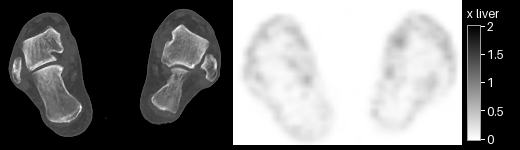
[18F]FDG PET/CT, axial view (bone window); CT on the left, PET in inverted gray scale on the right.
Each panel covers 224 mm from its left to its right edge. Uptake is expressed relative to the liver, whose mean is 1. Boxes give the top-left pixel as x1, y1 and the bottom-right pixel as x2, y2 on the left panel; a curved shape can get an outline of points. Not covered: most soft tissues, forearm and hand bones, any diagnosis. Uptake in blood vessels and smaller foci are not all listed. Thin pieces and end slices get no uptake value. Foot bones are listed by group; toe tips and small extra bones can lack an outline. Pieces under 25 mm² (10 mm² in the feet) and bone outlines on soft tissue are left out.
The slice passes through the ankles or feet.
Left fibula x1=200 y1=53 x2=217 y2=80: mean uptake 0.2 times the liver's. Right fibula at x1=12 y1=58 x2=25 y2=81. Left tarsal bones, x1=150 y1=24 x2=208 y2=113, mean uptake 0.1 times the liver's. The right tarsal bones are at x1=21 y1=25 x2=82 y2=124, mean uptake 0.1 times the liver's.